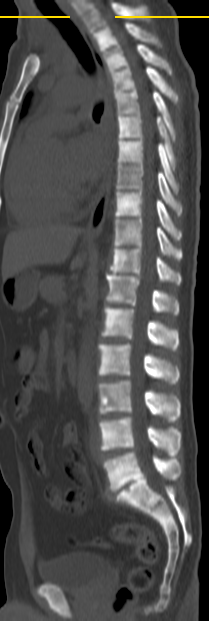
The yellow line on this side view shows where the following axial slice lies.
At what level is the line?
Level: T1.
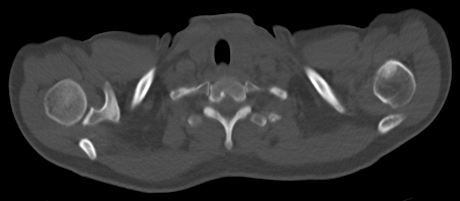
Transverse CT slice, bone window.
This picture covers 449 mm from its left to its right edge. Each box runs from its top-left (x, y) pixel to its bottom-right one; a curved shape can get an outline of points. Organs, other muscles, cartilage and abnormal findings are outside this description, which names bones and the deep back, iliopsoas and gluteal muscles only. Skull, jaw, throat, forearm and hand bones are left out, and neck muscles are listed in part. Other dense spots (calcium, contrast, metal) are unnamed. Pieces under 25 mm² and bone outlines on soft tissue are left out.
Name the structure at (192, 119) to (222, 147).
Right deep back muscles.
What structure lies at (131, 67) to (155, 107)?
Right clavicle.
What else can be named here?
T1 vertebra: (208, 81) to (246, 102) and outline (205, 107) (217, 110) (227, 119) (232, 118) (241, 109) (249, 112) (233, 124) (230, 132) (230, 149) (225, 146) (227, 133) (224, 126) (217, 118) (205, 115)
Right humerus: (44, 79) to (87, 126)
Left humerus: (372, 59) to (415, 109)
Right 1st rib: (170, 83) to (208, 100)
Left clavicle: outline (305, 66) (322, 78) (348, 112) (337, 110) (320, 94) (307, 75)
Right scapula: (79, 84) to (119, 126) and (78, 137) to (96, 158)
Left 2nd rib: (266, 112) to (280, 121)
Left deep back muscles: (235, 121) to (262, 147)
Part of T2: (251, 113) to (266, 126) and (188, 115) to (200, 125) and (244, 106) to (250, 111)
Left scapula: (378, 111) to (404, 133)
Left 1st rib: (269, 87) to (287, 98) and (246, 83) to (257, 90)